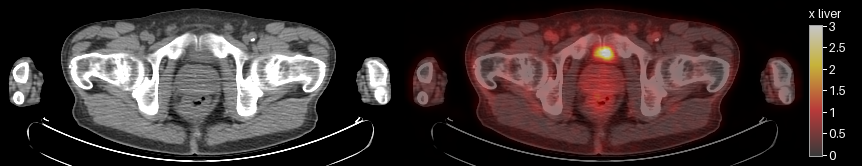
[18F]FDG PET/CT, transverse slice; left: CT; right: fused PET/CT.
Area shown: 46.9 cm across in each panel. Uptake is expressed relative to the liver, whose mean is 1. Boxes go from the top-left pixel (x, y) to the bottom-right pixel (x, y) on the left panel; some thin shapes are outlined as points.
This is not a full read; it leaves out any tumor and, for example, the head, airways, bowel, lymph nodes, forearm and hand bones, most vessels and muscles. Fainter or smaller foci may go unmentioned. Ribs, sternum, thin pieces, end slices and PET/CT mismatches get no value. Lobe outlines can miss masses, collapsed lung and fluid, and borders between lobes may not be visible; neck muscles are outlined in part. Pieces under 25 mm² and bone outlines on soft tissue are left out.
Pelvic level.
[{"structure": "urinary bladder", "location": "(188, 45) to (213, 62)", "uptake": "peak above 3 times the liver's mean, the top of the scale"}, {"structure": "left femoral artery", "location": "(249, 32) to (256, 40)"}, {"structure": "right femoral artery", "location": "(140, 32) to (147, 39)"}, {"structure": "left femoral vein", "location": "(242, 35) to (249, 42)"}, {"structure": "right femoral vein", "location": "(146, 34) to (154, 42)"}, {"structure": "left gluteus maximus", "location": "(207, 98) to (307, 144)", "uptake": "mean uptake 0.3 times the liver's"}, {"structure": "right gluteus maximus", "location": "(83, 94) to (183, 143)", "uptake": "mean uptake 0.3 times the liver's"}, {"structure": "left iliopsoas", "location": "(257, 34) to (288, 52)", "uptake": "mean uptake 0.3 times the liver's"}, {"structure": "right iliopsoas", "location": "(112, 34) to (139, 49)", "uptake": "mean uptake 0.4 times the liver's"}, {"structure": "left acetabulum, ischium and pubic bone", "location": "outline (208, 34) (219, 36) (238, 49) (244, 57) (241, 75) (244, 79) (254, 80) (262, 88) (262, 94) (251, 115) (244, 116) (237, 111) (234, 57) (231, 54) (219, 57) (200, 44) (200, 38)", "uptake": "mean uptake 0.4 times the liver's"}, {"structure": "right acetabulum, ischium and pubic bone", "location": "outline (186, 34) (194, 39) (183, 47) (176, 58) (165, 57) (158, 66) (156, 112) (149, 114) (141, 111) (132, 92) (152, 77) (153, 68) (148, 56)", "uptake": "mean uptake 0.5 times the liver's"}, {"structure": "left femur", "location": "(250, 54) to (324, 91)", "uptake": "mean uptake 0.2 times the liver's"}, {"structure": "right femur", "location": "(70, 53) to (144, 90)", "uptake": "mean uptake 0.3 times the liver's"}]